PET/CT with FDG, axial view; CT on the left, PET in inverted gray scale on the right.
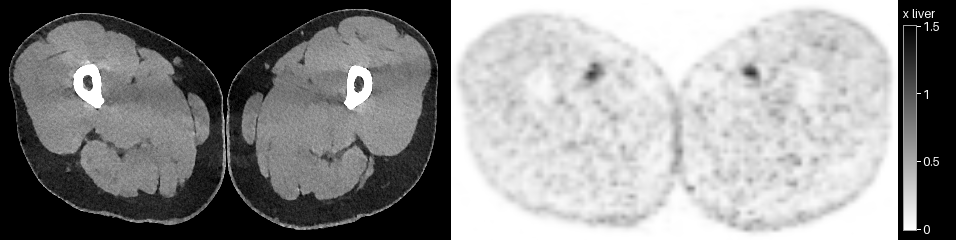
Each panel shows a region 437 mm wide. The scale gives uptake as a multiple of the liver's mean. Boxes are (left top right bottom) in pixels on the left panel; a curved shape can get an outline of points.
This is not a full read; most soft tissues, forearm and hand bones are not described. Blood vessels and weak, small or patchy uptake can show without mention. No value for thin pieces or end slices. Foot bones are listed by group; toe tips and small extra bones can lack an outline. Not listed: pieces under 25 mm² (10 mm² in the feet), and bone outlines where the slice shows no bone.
Thigh level.
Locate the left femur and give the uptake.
At (345 65 373 108); mean uptake 0.1 times the liver's.
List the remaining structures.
Right femur: (73 61 103 107); mean uptake 0.1 times the liver's